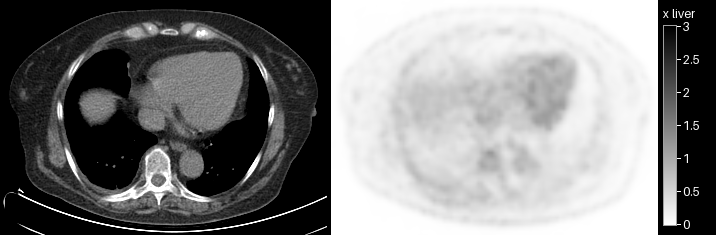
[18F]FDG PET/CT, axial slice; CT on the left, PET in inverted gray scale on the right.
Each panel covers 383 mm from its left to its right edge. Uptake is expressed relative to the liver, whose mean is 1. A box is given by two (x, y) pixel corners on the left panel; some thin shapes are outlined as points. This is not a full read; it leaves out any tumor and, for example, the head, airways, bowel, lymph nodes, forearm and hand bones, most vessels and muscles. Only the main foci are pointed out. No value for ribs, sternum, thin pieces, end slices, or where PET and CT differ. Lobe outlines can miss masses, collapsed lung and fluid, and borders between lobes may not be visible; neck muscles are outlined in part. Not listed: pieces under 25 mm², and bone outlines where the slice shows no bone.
Lower chest and upper abdomen.
Structures:
- Liver: (80, 91)-(114, 121)
- Left lower lobe: (188, 117)-(266, 195); mean uptake 0.3 times the liver's
- Right lower lobe: (66, 113)-(156, 175) and (65, 105)-(83, 121); mean uptake 0.4 times the liver's
- Right middle lobe: (65, 50)-(129, 111); mean uptake 0.3 times the liver's
- Left upper lobe: (245, 61)-(269, 125); mean uptake 0.1 times the liver's
- Myocardium: outline (226, 53) (235, 56) (242, 67) (243, 79) (238, 98) (233, 111) (220, 126) (212, 130) (202, 129) (200, 126) (214, 119) (229, 99) (237, 75) (234, 62) (222, 59) (211, 66) (197, 90) (186, 102) (183, 111) (179, 108) (178, 100) (205, 63) (218, 54); mean uptake 0.9 times the liver's
- Left atrium: (176, 116)-(197, 132)
- Right atrium: (131, 79)-(173, 126); mean uptake 0.8 times the liver's
- Left ventricle: (183, 60)-(236, 125); mean uptake 0.9 times the liver's
- Right ventricle: (152, 51)-(216, 101); mean uptake 0.6 times the liver's
- Aorta: (180, 150)-(203, 179); mean uptake 0.8 times the liver's
- Inferior vena cava: (138, 116)-(165, 130)
- Left deep back muscles: (162, 194)-(199, 211); mean uptake 0.4 times the liver's
- Right deep back muscles: (121, 194)-(154, 208); mean uptake 0.6 times the liver's
- Sternum: (163, 29)-(171, 34)
- Vertebrae (parts of two levels): (133, 149)-(180, 198) and (155, 193)-(162, 202); mean uptake 0.9 times the liver's
- Right ribs: (69, 56)-(82, 77) and (58, 103)-(61, 119) and (65, 149)-(79, 181) and (106, 185)-(138, 200)
- Left ribs: (256, 58)-(267, 80) and (268, 106)-(273, 125) and (243, 154)-(260, 182) and outline (173, 175) (189, 192) (208, 199) (196, 200) (182, 195) (172, 180)